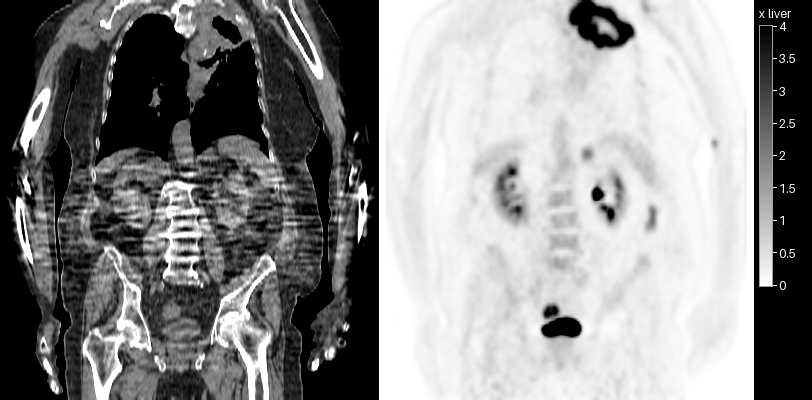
PET/CT with FDG, coronal view; CT on the left, PET in inverted gray scale on the right.
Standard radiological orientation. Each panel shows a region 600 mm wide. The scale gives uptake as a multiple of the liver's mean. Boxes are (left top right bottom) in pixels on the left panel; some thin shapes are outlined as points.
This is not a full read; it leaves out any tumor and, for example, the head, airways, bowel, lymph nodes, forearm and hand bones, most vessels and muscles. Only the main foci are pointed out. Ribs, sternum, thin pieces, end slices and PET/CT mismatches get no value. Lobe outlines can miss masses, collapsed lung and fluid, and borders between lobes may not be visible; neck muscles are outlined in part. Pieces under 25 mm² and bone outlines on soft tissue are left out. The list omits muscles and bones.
The plane lies in the middle of the trunk.
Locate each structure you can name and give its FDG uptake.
Anatomy and uptake:
Left adrenal gland: (205 153 217 161)
Urinary bladder: (163 319 199 336); peak over 4 x liver, where the scale ends
Left kidney: (215 172 249 227); mean uptake 1.7 times the liver's
Right kidney: (113 159 151 227); mean uptake 2.0 times the liver's
Liver: outline 132,147 137,147 137,152 134,152 133,155 125,155 121,161 116,162 116,165 111,165 109,171 106,171 105,174 100,174 97,166 100,165 102,159 114,156 115,153 120,153 121,150 131,150; mean uptake on this slice 0.9 times the whole liver's mean
Left lower lobe: (191 75 268 155); mean uptake 0.3 times the liver's
Right lower lobe: (97 59 189 161); mean uptake 0.3 times the liver's
Left upper lobe: (212 44 256 83); mean uptake 0.2 times the liver's
Right upper lobe: (114 16 182 68); mean uptake 0.2 times the liver's
Spleen: (218 134 273 186); mean uptake 0.7 times the liver's
Left atrium: (190 81 200 96)
Aorta: (173 119 192 168) and (190 37 207 58); mean uptake 0.8 times the liver's
Left iliac vein: (196 269 208 283)
Pulmonary artery: (207 50 212 55)
On PET there is increased uptake at (162 303 202 336), in or next to the urinary bladder (peak over 4 x liver, where the scale ends). On PET there is increased uptake at (212 184 225 199), (220 203 236 221) and (236 178 243 190), in or next to the left kidney (brightest of these: peak over 4 x liver, where the scale ends). On PET there is increased uptake at (118 166 137 208), (130 206 143 218) and (131 184 134 190), in or next to the right kidney (brightest of these: peak uptake 3.9 times the liver's mean).
Increased uptake in the chest, left of the midline, next to the left upper lobe and the spine covers (189 0 256 49) (peak over 4 x liver, where the scale ends).
Further areas of uptake in the abdomen or pelvis: (272 209 274 224); peak uptake 2.3 times the liver's mean.